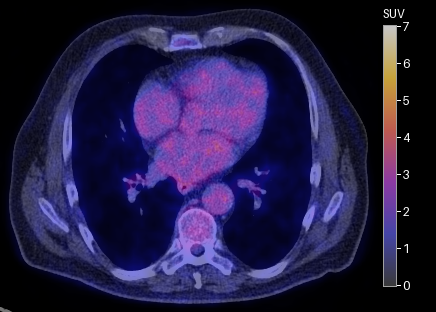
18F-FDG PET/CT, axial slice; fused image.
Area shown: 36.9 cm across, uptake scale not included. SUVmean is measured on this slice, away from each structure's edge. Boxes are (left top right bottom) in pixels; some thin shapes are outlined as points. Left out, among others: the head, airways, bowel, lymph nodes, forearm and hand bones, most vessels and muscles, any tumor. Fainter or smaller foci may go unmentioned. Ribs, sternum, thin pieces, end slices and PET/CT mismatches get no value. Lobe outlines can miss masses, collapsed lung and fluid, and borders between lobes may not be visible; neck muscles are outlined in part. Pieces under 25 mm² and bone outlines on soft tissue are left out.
Chest.
The left lower lobe is at (224 143 310 267), SUVmean 0.8. Right lower lobe (75 155 182 270): SUVmean 0.7. Right middle lobe (72 46 170 180): SUVmean 0.6. The left upper lobe is at (226 40 310 159), SUVmean 0.5. Myocardium, (204 71 271 143), SUVmean 1.9. Left atrium (157 131 233 179): SUVmean 2.5. The right atrium is at (132 81 179 139), SUVmean 2.3. Left ventricle, (201 88 256 134), SUVmean 2.5. The right ventricle is at (168 57 240 102), SUVmean 2.1. Aorta, (201 183 234 213) and (181 109 200 131), SUVmean 2.4. Left deep back muscles, (201 266 240 288), SUVmean 0.9. Right deep back muscles, (154 268 191 287), SUVmean 0.9. The left scapula is at (324 192 342 220). Right scapula: outline 40,199 46,200 51,205 56,215 65,223 67,230 53,222 42,210 39,204. Sternum: (166 34 202 50). Vertebrae (parts of two levels), (164 209 231 274) and (194 272 200 288), SUVmean 2.1. The right ribs are at (63 118 71 162) and (67 184 77 207) and (80 224 94 253) and (167 239 180 256) and outline 165,257 166,260 162,267 158,268 157,264 155,269 156,273 152,274 151,276 137,277 136,279 123,279 122,277 118,277 114,273 114,271 116,271 117,269 118,271 127,271 128,272 140,271 141,269 145,269 148,268 149,266 154,265 155,263 157,263 158,265. The left ribs are at outline 295,58 297,58 297,60 299,61 300,63 300,65 302,66 302,71 304,72 305,77 307,78 307,80 308,81 308,85 310,86 311,91 313,92 313,97 314,98 314,105 316,106 316,117 317,118 317,133 316,134 316,139 315,139 314,135 312,134 312,128 311,127 311,112 309,111 309,92 308,91 308,84 305,82 305,77 303,76 303,72 301,71 300,66 298,65 297,61 295,60 and (311 164 319 187) and (303 208 313 230) and (216 241 221 249) and (248 263 285 277).